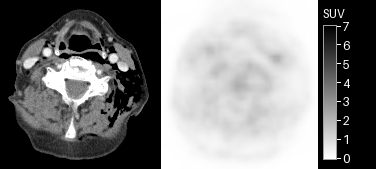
[18F]FDG PET/CT, axial slice; left: CT; right: PET, darker meaning more uptake.
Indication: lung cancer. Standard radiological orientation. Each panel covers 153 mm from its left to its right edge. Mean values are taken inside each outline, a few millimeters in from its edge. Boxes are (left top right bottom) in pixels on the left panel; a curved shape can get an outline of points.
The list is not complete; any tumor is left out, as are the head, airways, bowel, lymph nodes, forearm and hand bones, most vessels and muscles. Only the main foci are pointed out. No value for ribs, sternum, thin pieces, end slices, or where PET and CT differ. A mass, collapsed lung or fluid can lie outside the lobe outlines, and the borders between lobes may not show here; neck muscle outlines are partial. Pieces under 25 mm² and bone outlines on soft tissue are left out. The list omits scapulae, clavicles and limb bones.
The slice passes through the middle of the neck.
[{"structure": "left deep back muscles (part)", "location": "(80 112 100 129)"}, {"structure": "right deep back muscles (part)", "location": "(35 101 57 123)", "uptake": "SUVmean 1.1"}, {"structure": "cervical vertebrae (parts of three levels)", "location": "(71 56 90 68) and (43 63 108 108) and (66 123 74 137)", "uptake": "SUVmean 1.3"}]